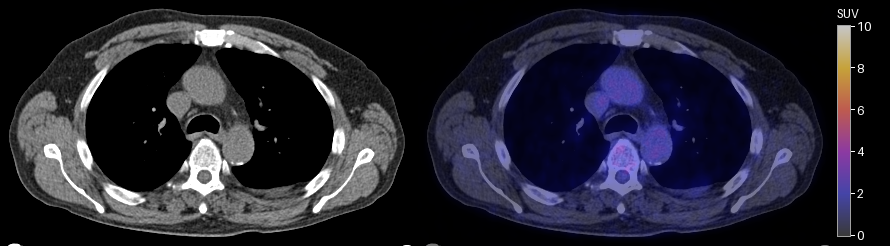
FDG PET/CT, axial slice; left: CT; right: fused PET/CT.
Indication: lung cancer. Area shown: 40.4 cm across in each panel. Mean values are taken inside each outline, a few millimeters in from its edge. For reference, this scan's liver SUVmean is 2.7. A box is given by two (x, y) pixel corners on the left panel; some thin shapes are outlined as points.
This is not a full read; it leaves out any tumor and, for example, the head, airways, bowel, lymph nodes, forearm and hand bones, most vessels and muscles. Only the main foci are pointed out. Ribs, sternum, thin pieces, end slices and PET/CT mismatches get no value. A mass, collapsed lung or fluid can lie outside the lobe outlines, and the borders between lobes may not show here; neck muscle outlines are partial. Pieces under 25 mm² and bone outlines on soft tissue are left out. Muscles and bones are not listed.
Chest.
Anatomy and uptake:
Left lower lobe: (232, 166)-(301, 188); SUVmean 0.9, well below the liver
Left upper lobe: (217, 49)-(331, 180); SUVmean 0.6, well below the liver
Right upper lobe: (86, 44)-(199, 191); SUVmean 0.6, well below the liver
Aorta: (183, 67)-(225, 105) and (223, 124)-(254, 165); SUVmean 2.2, below the liver